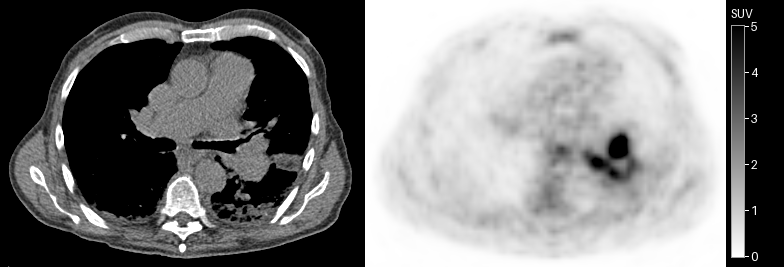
18F-FDG PET/CT, axial slice; left: CT; right: PET, darker meaning more uptake.
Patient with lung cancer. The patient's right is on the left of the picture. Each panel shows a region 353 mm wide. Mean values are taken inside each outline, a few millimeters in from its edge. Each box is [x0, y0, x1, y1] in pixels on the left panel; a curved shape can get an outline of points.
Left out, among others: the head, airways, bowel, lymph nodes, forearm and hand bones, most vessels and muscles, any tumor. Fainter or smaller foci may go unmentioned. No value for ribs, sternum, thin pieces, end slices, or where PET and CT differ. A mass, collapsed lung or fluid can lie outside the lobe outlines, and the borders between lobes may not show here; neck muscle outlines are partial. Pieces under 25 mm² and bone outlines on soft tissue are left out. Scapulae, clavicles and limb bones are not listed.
Chest.
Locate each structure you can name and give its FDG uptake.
Left lower lobe: outline 227,182 235,189 231,199 234,202 238,199 249,201 251,197 255,196 262,201 255,206 248,202 235,206 232,201 217,201 216,196 212,199 213,194 221,193 and [275, 176, 283, 200] and [218, 210, 228, 215]. The right lower lobe is at [96, 151, 175, 215] and [82, 190, 91, 201], SUVmean 0.6. The left upper lobe is at [213, 37, 311, 155] and [269, 163, 295, 192], SUVmean 0.6. The right upper lobe is at [62, 40, 180, 198], SUVmean 0.6. Aorta [172, 59, 206, 95] and [196, 160, 226, 193]: SUVmean 1.3. Pulmonary artery, [147, 57, 252, 136] and [241, 156, 255, 169], SUVmean 1.4. Left deep back muscles, [189, 233, 228, 250], SUVmean 0.8. Right deep back muscles, [142, 231, 177, 247], SUVmean 0.8. The sternum is at [182, 28, 215, 41]. The vertebrae (parts of two levels) are at [165, 177, 201, 216] and [162, 224, 201, 238] and [179, 244, 184, 250], SUVmean 2.3. Right ribs: [121, 36, 128, 42] and [61, 70, 77, 98] and [56, 125, 63, 149] and [62, 165, 72, 192] and [82, 207, 107, 227]. Left ribs: [290, 50, 309, 75] and [312, 114, 317, 133] and [302, 150, 312, 170] and [270, 190, 295, 223] and [200, 211, 212, 226].
Increased uptake in the chest, left of the midline, next to the left upper lobe covers [216, 131, 275, 185] (peak above SUV 5, the top of the scale). A focus of increased uptake lies in the chest, near the midline, at [184, 145, 206, 165]; peak SUV 3.7 in this picture.